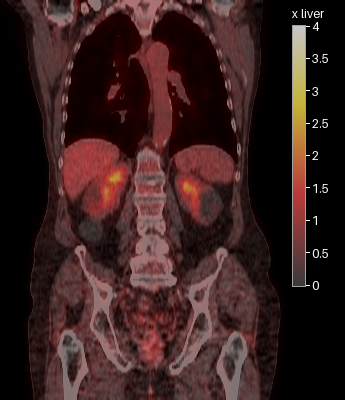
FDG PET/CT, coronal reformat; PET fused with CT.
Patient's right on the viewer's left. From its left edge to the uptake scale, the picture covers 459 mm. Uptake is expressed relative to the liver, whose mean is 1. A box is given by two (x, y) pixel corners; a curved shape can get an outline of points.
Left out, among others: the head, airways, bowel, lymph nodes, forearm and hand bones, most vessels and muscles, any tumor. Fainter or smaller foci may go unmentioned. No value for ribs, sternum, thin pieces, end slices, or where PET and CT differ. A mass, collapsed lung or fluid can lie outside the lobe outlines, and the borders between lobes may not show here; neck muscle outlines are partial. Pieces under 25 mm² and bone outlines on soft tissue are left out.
The plane lies in the middle of the trunk.
Left kidney (175, 172)-(216, 224): mean uptake 1.0 times the liver's. Right kidney (82, 162)-(128, 227): mean uptake 1.1 times the liver's. The liver is at (64, 137)-(118, 199), mean uptake on this slice 1.0 times the whole liver's mean. The left lower lobe is at (169, 78)-(236, 161), mean uptake 0.2 times the liver's. The right lower lobe is at (65, 66)-(148, 155), mean uptake 0.2 times the liver's. The right middle lobe is at (69, 78)-(108, 99), mean uptake 0.2 times the liver's. Left upper lobe (154, 12)-(222, 80): mean uptake 0.2 times the liver's. The right upper lobe is at (72, 12)-(140, 83) and (131, 59)-(137, 68), mean uptake 0.2 times the liver's. The spleen is at (175, 144)-(233, 183), mean uptake 0.8 times the liver's. Aorta, (147, 44)-(172, 146), mean uptake 0.8 times the liver's. Pulmonary artery: (168, 72)-(184, 96). Left gluteus medius (217, 256)-(255, 330): mean uptake 0.3 times the liver's. Right gluteus medius, (51, 253)-(80, 333), mean uptake 0.4 times the liver's. Left gluteus minimus at (209, 287)-(224, 330). Right gluteus minimus: (72, 281)-(93, 327). The left psoas is at (166, 187)-(181, 243), mean uptake 0.3 times the liver's. Left iliopsoas, (192, 262)-(214, 280), mean uptake 0.3 times the liver's. Right psoas, (119, 187)-(132, 249), mean uptake 0.4 times the liver's. Right iliacus, (87, 259)-(112, 283), mean uptake 0.4 times the liver's. The left ilium, acetabulum and ischium are at outline (220, 247) (226, 250) (226, 255) (222, 262) (222, 268) (219, 269) (208, 291) (207, 308) (211, 322) (210, 336) (206, 337) (192, 361) (188, 361) (187, 365) (184, 365) (178, 374) (171, 374) (168, 366) (177, 356) (181, 355) (195, 315) (195, 309) (188, 296) (190, 287) (192, 284) (200, 284) (201, 281) (204, 281) (205, 278) (208, 278) (209, 275) (216, 271) (217, 250), mean uptake 0.3 times the liver's. The right ilium, acetabulum and ischium are at outline (76, 247) (84, 247) (86, 268) (95, 278) (110, 287) (112, 296) (107, 315) (115, 334) (119, 352) (127, 362) (130, 362) (130, 368) (127, 371) (120, 371) (119, 368) (116, 368) (114, 362) (105, 355) (100, 341) (92, 333) (90, 322) (94, 311) (94, 291) (91, 281) (81, 268) (80, 259) (75, 252), mean uptake 0.4 times the liver's. Sacrum: (132, 278)-(172, 290). Left clavicle at (187, 0)-(191, 2). Right clavicle at (89, 0)-(100, 8). Left femur (217, 334)-(246, 399): mean uptake 0.2 times the liver's. Right femur, (58, 331)-(87, 399), mean uptake 0.2 times the liver's. The left humerus is at (210, 0)-(236, 8), mean uptake 0.1 times the liver's. Right humerus, (45, 0)-(73, 21), mean uptake 0.2 times the liver's. Left scapula: (212, 6)-(229, 18) and (196, 0)-(200, 2). Right scapula: (57, 19)-(71, 27) and (81, 3)-(88, 11). Vertebrae (parts of 9 levels), (122, 0)-(161, 18) and (135, 19)-(152, 33) and (141, 150)-(153, 155) and (135, 156)-(163, 177) and (134, 178)-(164, 196) and (135, 200)-(163, 218) and (137, 222)-(164, 240) and (135, 241)-(168, 258) and (130, 259)-(171, 277), mean uptake 0.6 times the liver's. The right ribs are at (105, 3)-(123, 15) and (86, 25)-(93, 33) and (74, 44)-(79, 52) and (68, 62)-(71, 68) and (65, 78)-(70, 86) and (62, 97)-(66, 105) and (63, 112)-(66, 121) and (61, 131)-(63, 143) and (59, 156)-(61, 168) and (59, 187)-(62, 193). The left ribs are at (163, 3)-(181, 8) and (194, 19)-(203, 27) and (210, 34)-(214, 43) and (217, 50)-(221, 55) and (220, 66)-(224, 71) and (225, 81)-(230, 90) and (228, 100)-(232, 108) and (231, 119)-(235, 130) and (237, 144)-(240, 155) and (236, 172)-(239, 180).
On PET there is increased uptake at (184, 184)-(192, 190), in or next to the left kidney (peak uptake 2.4 times the liver's mean). Increased uptake in or close to the right kidney lies at (105, 191)-(107, 196) and (109, 172)-(119, 183); brightest of these: peak uptake 2.6 times the liver's mean.